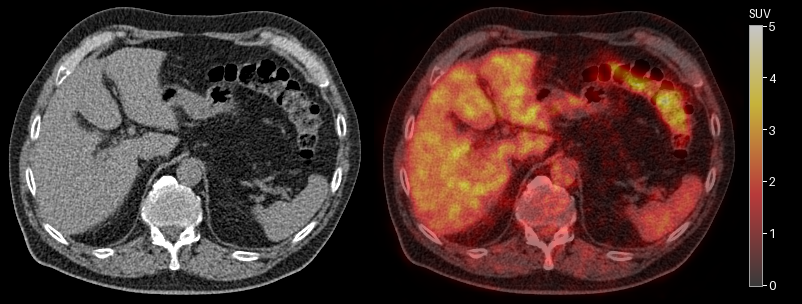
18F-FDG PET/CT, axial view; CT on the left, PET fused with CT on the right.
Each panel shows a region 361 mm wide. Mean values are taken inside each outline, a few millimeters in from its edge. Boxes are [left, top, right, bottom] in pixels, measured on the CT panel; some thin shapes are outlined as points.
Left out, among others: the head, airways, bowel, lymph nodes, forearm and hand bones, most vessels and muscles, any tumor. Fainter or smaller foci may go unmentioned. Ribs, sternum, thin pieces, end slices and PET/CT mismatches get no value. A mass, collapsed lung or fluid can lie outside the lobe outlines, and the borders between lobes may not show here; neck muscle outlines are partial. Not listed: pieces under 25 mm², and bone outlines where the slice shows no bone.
Abdomen.
Right adrenal gland: [137, 164, 146, 174]. The liver is at [34, 47, 178, 234], SUVmean about 2.5. Spleen, [254, 176, 327, 241], SUVmean about 1.8. Stomach, [162, 84, 233, 118], SUVmean about 1.4. The aorta is at [176, 158, 201, 184], SUVmean about 1.8. Inferior vena cava: [137, 147, 161, 158]. Portal and splenic vein at [253, 178, 287, 197] and [128, 127, 135, 134]. Left deep back muscles [182, 244, 247, 277]: SUVmean about 0.9. Right deep back muscles [99, 244, 166, 274]: SUVmean about 0.8. The vertebrae (parts of two levels) are at [151, 225, 163, 240] and [181, 226, 192, 240] and [154, 241, 190, 269]. Right ribs at [56, 67, 67, 83] and [31, 115, 39, 137] and [27, 167, 35, 194] and [44, 224, 66, 243] and [93, 249, 112, 257]. The left ribs are at [338, 113, 344, 134] and [333, 167, 341, 191] and [294, 222, 315, 240] and [233, 252, 258, 260].